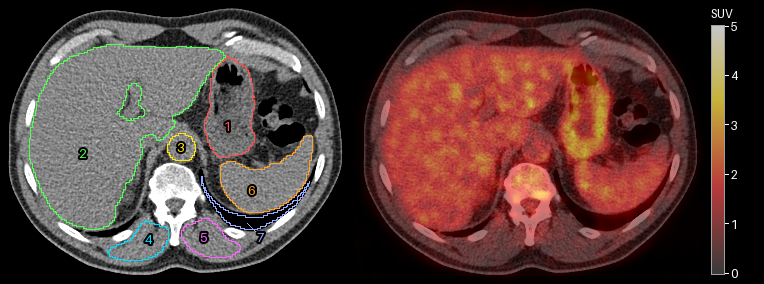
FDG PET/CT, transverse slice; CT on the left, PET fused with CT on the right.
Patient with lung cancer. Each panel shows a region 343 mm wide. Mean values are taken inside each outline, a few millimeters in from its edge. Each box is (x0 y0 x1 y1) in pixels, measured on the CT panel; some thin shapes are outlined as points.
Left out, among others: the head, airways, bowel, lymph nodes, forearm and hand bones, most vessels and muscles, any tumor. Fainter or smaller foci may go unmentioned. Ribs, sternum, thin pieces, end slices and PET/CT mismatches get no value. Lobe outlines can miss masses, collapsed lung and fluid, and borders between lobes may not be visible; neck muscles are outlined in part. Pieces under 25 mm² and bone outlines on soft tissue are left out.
Level of the lung bases and upper abdomen.
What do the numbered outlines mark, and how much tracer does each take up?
1: stomach, SUVmean 2.4, above the liver
2: liver, SUVmean 1.9
3: aorta, SUVmean 1.5, below the liver
4: right deep back muscles, SUVmean 0.7
5: left deep back muscles, SUVmean 0.7
6: spleen, SUVmean 1.9, similar to the liver
7: left lower lobe
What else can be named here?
Right adrenal gland: (135 161 140 180)
Right kidney: (124 190 132 202)
Right lower lobe: (98 224 128 236)
Inferior vena cava: (141 135 155 148)
Portal and splenic vein: (123 84 140 119)
Vertebrae (parts of two levels): (150 163 200 216) and outline 181,212 192,216 180,224 177,235 179,243 173,245 170,243 172,237 170,224 166,220 161,222 158,215 166,213 175,218; SUVmean 2.3
Right ribs: (26 100 34 123) and (24 163 35 191) and (58 223 88 240) and (113 230 129 240)
Left ribs: (315 90 323 115) and (315 153 323 180) and (269 209 296 231) and (226 229 245 237)